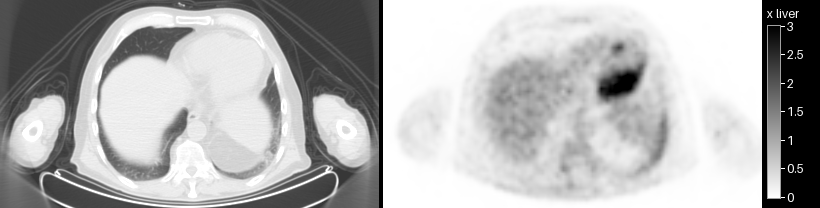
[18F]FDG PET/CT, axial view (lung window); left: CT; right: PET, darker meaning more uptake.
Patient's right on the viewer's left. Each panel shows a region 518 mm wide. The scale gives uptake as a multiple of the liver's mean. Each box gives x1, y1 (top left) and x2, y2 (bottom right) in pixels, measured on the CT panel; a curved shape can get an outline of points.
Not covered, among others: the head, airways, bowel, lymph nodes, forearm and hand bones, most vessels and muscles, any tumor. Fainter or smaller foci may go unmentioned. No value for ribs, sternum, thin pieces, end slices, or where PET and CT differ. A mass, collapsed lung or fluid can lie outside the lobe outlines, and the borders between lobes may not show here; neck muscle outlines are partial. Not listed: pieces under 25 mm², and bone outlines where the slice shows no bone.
Lower chest and upper abdomen.
Liver x1=102 y1=59 x2=186 y2=157: mean uptake on this slice 1.1 times the whole liver's mean. The lower lobe of the left lung is at x1=258 y1=88 x2=280 y2=159 and outline 264,160 266,161 264,169 243,179 225,176 213,165 215,164 223,171 240,172 250,169 259,161. Lower lobe of the right lung, outline 100,79 104,80 99,90 99,119 110,144 126,158 142,162 153,160 156,157 163,130 180,110 186,109 186,125 170,147 169,169 163,176 150,180 132,180 117,171 107,159 100,143 96,116, about 0.5 x liver. Middle lobe of the right lung, outline 146,26 190,27 193,30 178,39 165,61 150,55 134,55 112,68 105,78 100,78 107,60 123,39, about 0.2 x liver. Upper lobe of the left lung: x1=265 y1=69 x2=276 y2=88. Spleen, x1=222 y1=100 x2=268 y2=150, about 0.9 x liver. Heart muscle, x1=209 y1=40 x2=263 y2=100, about 1.5 x liver. The left ventricle is at x1=224 y1=45 x2=256 y2=84, about 1.2 x liver. Right ventricle, x1=181 y1=34 x2=240 y2=77, about 0.8 x liver. The aorta is at x1=187 y1=121 x2=206 y2=139, about 0.8 x liver. The IVC is at x1=171 y1=100 x2=184 y2=111. Left paraspinal muscles, x1=196 y1=181 x2=237 y2=194, about 0.5 x liver. The right paraspinal muscles are at x1=153 y1=183 x2=188 y2=194, about 0.7 x liver. Left humerus x1=337 y1=120 x2=355 y2=138: about 0.3 x liver. Right humerus x1=23 y1=120 x2=42 y2=140: about 0.2 x liver. Sternum at x1=176 y1=16 x2=209 y2=24. The vertebrae (parts of two levels) are at x1=173 y1=142 x2=212 y2=185 and x1=188 y1=181 x2=195 y2=196, about 0.8 x liver. Right ribs: x1=114 y1=32 x2=124 y2=48 and x1=95 y1=67 x2=100 y2=82 and x1=92 y1=100 x2=96 y2=113 and x1=93 y1=123 x2=97 y2=135 and x1=97 y1=146 x2=105 y2=163 and x1=162 y1=165 x2=176 y2=181 and x1=118 y1=177 x2=136 y2=187. The left ribs are at x1=253 y1=31 x2=263 y2=47 and x1=274 y1=67 x2=279 y2=83 and x1=281 y1=99 x2=286 y2=113 and x1=282 y1=123 x2=286 y2=135 and x1=276 y1=147 x2=283 y2=161 and x1=207 y1=164 x2=219 y2=177 and x1=247 y1=175 x2=263 y2=185.
There is a focus of increased uptake at the edge of the lower lobe of the left lung (up to 1.6 x liver), at x1=271 y1=121 x2=282 y2=159.